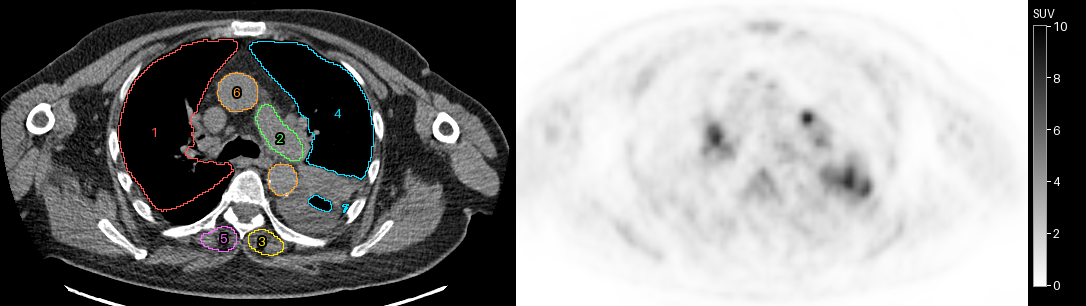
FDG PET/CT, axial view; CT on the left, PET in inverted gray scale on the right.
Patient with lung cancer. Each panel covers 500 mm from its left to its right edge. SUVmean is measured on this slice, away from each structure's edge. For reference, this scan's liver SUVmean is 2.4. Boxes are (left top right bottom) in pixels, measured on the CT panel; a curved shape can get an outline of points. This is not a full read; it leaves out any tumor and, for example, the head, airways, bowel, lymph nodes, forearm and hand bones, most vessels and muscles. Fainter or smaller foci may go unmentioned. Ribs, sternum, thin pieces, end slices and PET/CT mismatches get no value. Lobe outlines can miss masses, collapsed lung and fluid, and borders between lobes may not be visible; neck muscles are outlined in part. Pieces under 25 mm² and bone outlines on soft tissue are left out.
Chest.
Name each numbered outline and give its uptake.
1: upper lobe of the right lung, mean SUV 0.8, well below the liver
2: pulmonary artery, mean SUV 1.6, below the liver
3: left paraspinal muscles, mean SUV 0.8
4: upper lobe of the left lung, mean SUV 0.7, well below the liver
5: right paraspinal muscles, mean SUV 0.9
6: aorta, mean SUV 1.5, below the liver
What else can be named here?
Lower lobe of the right lung: outline 231,173 216,203 197,220 174,223 158,211 166,212 193,201
Left humerus: (433 113 459 143); mean SUV 1.0
Right humerus: (26 103 54 133); mean SUV 1.2
Left scapula: outline 388,221 391,222 390,227 372,246 360,255 352,253 356,247 370,240
Right scapula: outline 104,219 131,245 143,250 144,256 136,258 130,251 111,240 99,227 99,223; mean SUV 1.9
Sternum: (232 22 264 35)
Vertebrae (parts of two levels): (228 171 264 205) and (224 209 236 218) and (254 215 262 221) and (224 216 263 236); mean SUV 3.1
Right ribs: (121 69 138 100) and (110 132 118 160) and (118 172 131 191) and outline 223,197 226,197 228,202 214,216 210,225 184,234 171,235 164,232 190,225 210,215 221,204 and (134 201 154 221)
Left ribs: (344 63 363 85) and (374 113 382 139) and (369 160 377 182) and (346 200 364 223) and outline 265,203 274,217 285,227 302,236 321,240 321,244 313,245 284,237 276,229 264,208
Focal uptake in the chest, left of the midline, next to the pulmonary artery and the upper lobe of the left lung, at (283 110 301 127): SUV up to 8.6 here. Focal uptake in the chest, left of the midline, next to the upper lobe of the left lung, at (303 157 356 203): SUV up to 8.2 here. Focal uptake in the chest, right of the midline, next to the upper lobe of the right lung, at (186 121 217 158): SUV up to 7.9 here. There is a focus of increased uptake in the chest, left of the midline, next to the upper lobe of the left lung and the pulmonary artery (SUV up to 4.9 here), at (299 131 313 147).